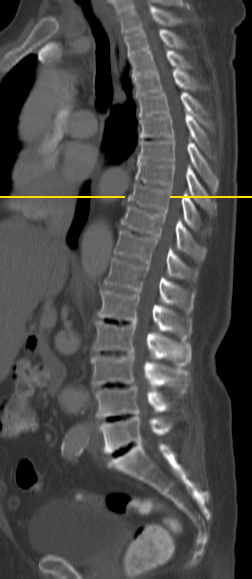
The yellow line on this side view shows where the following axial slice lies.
The line runs through the body of T9.
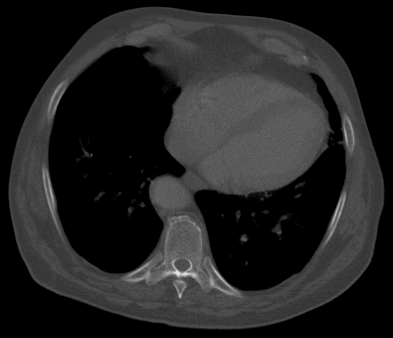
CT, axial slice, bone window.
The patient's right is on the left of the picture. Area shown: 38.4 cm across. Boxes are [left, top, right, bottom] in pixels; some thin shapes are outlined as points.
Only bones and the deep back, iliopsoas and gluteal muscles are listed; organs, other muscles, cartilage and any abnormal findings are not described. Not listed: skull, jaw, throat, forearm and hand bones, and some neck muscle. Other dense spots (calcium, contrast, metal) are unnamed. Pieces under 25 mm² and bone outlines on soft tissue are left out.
Part of T8: [174, 280, 186, 297]. T9 vertebra at [146, 216, 211, 291]. The left deep back muscles are at [184, 284, 231, 309]. Right deep back muscles at [127, 283, 173, 302]. Right ribs at [47, 81, 66, 120] and outline 43,167 48,173 60,235 47,202 and outline 160,255 160,259 143,279 133,282 121,279. Left ribs: [343, 115, 354, 154] and [323, 192, 345, 246] and outline 205,258 229,285 242,294 242,297 229,295 214,287 203,265.